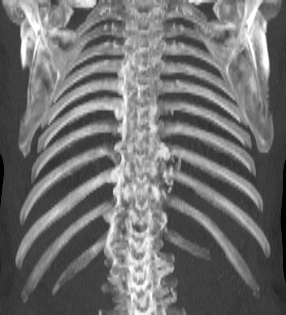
CT, coronal projection of the back half of the rib cage (maximum intensity).
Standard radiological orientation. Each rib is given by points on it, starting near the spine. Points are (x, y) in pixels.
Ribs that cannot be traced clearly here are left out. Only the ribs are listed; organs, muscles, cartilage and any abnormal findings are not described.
Right 1st rib: (115, 4) (94, 10)
Left 1st rib: (173, 3) (194, 9)
Right 2nd rib: (115, 15) (94, 21)
Left 2nd rib: (173, 14) (194, 20)
Right 3rd rib: (115, 30) (94, 34)
Left 3rd rib: (173, 31) (194, 35)
Right 4th rib: (115, 48) (94, 50)
Left 4th rib: (173, 48) (194, 51) (213, 65)
Right 5th rib: (114, 64) (93, 68) (71, 79)
Left 5th rib: (172, 68) (193, 70) (213, 79)
Right 6th rib: (112, 84) (91, 86) (70, 97)
Left 6th rib: (170, 86) (191, 88) (212, 97)
Right 7th rib: (111, 103) (90, 106) (69, 117)
Left 7th rib: (170, 104) (190, 108) (211, 116)
Right 8th rib: (111, 125) (90, 129) (68, 140)
Left 8th rib: (169, 127) (190, 130) (210, 139)
Right 9th rib: (110, 150) (89, 156) (68, 167)
Left 9th rib: (168, 148) (189, 156) (210, 167)
Right 10th rib: (110, 174) (89, 186) (68, 201)
Left 10th rib: (168, 173) (189, 180) (210, 194)
Right 11th rib: (110, 206) (88, 216) (66, 234)
Left 11th rib: (168, 200) (189, 209) (208, 223)
Right 12th rib: (108, 237) (86, 256) (67, 273)
Left 12th rib: (166, 233) (186, 244) (207, 254)